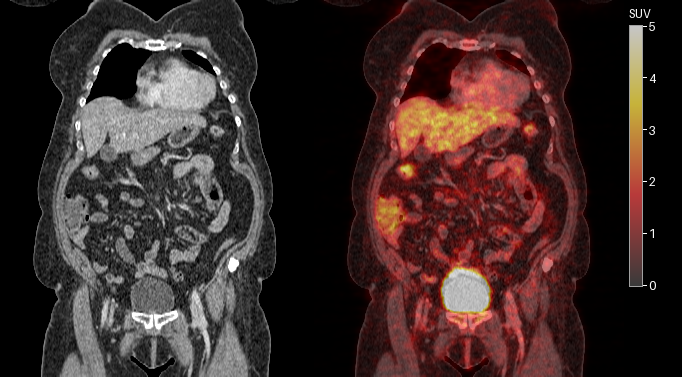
18F-FDG PET/CT, coronal view; CT on the left, PET fused with CT on the right.
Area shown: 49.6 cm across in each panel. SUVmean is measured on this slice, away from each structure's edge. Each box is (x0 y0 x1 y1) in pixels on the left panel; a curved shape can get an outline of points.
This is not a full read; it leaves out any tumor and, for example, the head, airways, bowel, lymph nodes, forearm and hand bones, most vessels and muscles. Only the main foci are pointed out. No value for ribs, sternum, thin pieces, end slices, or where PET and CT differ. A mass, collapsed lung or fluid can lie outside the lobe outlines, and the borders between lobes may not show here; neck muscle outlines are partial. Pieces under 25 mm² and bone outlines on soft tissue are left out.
The plane lies in the front part of the trunk.
[{"structure": "urinary bladder", "location": "(131 279 173 312)", "uptake": "peak above SUV 5, the top of the scale"}, {"structure": "gallbladder", "location": "(99 144 116 160)", "uptake": "SUVmean 0.8, well below the liver"}, {"structure": "liver", "location": "(82 98 205 157)", "uptake": "SUVmean 2.7"}, {"structure": "right middle lobe", "location": "(87 68 136 100)", "uptake": "SUVmean 0.4, well below the liver"}, {"structure": "left upper lobe", "location": "outline 183,53 192,53 199,56 207,62 213,72 206,70 197,63 193,63 187,59"}, {"structure": "right upper lobe", "location": "(102 45 148 67)", "uptake": "SUVmean 0.5, well below the liver"}, {"structure": "stomach", "location": "(167 124 200 147) and (131 146 159 164)", "uptake": "SUVmean 0.9, well below the liver"}, {"structure": "myocardium", "location": "(189 75 214 104)", "uptake": "SUVmean 1.3, below the liver"}, {"structure": "right atrium", "location": "(137 79 147 100)"}, {"structure": "right ventricle", "location": "(146 60 203 112)", "uptake": "SUVmean 1.6, below the liver"}, {"structure": "left external iliac or femoral artery", "location": "(193 291 205 323)"}, {"structure": "right femoral artery", "location": "(102 302 106 318)"}, {"structure": "left femoral vein", "location": "(190 302 199 322)", "uptake": "SUVmean 1.2, below the liver"}, {"structure": "right femoral vein", "location": "(109 308 112 320)"}, {"structure": "left iliopsoas", "location": "(207 272 224 318)", "uptake": "SUVmean 1.0"}, {"structure": "left pubic bone", "location": "(154 309 177 329)", "uptake": "SUVmean 2.1"}, {"structure": "left ilium", "location": "(228 257 238 271)"}, {"structure": "right pubic bone", "location": "(131 311 151 327)", "uptake": "SUVmean 2.0"}, {"structure": "sternum", "location": "(145 39 164 50)"}, {"structure": "right ribs", "location": "(120 39 123 42) and (104 49 110 57) and (93 66 98 74) and (87 83 91 89) and (80 98 84 106) and (75 122 79 130) and (77 141 83 149)"}, {"structure": "left ribs", "location": "(196 53 205 57) and (212 68 218 74) and (220 81 225 89) and (228 96 234 102) and (235 116 239 125) and (233 143 237 151)"}]
Increased uptake in or close to the urinary bladder lies at (128 268 175 310); peak above SUV 5, the top of the scale.